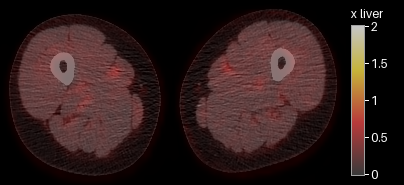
FDG PET/CT, axial view; PET fused with CT.
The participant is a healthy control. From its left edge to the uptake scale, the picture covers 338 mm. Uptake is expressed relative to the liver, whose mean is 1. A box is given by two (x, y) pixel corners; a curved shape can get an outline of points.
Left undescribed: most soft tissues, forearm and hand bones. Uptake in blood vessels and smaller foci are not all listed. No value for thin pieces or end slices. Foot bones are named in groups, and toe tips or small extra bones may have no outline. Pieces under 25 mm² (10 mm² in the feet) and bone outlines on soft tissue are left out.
The slice passes through the thighs.
Outlined structures:
- Left femur: (270, 47)-(294, 81); mean uptake 0.1 times the liver's
- Right femur: (50, 52)-(74, 85); mean uptake 0.1 times the liver's